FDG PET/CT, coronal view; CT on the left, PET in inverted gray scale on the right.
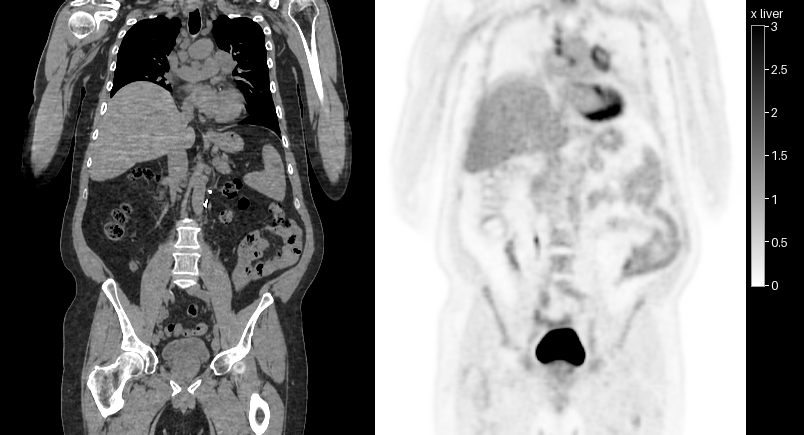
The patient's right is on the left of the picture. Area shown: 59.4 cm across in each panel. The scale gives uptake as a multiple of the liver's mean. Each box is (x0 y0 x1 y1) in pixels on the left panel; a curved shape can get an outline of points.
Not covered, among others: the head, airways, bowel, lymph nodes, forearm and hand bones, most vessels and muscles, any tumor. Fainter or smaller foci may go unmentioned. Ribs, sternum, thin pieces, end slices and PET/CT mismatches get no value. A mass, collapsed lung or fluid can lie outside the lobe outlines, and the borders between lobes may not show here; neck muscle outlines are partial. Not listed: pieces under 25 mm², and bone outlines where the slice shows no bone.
The plane lies in the middle of the trunk.
[{"structure": "urinary bladder", "location": "(162 338 208 364)", "uptake": "peak above 3 times the liver's mean, the top of the scale"}, {"structure": "liver", "location": "(90 82 181 182) and (183 129 194 148)", "uptake": "mean uptake on this slice 1.0 times the whole liver's mean"}, {"structure": "left lower lobe", "location": "outline 249,113 262,114 267,117 274,128 279,130 279,135 275,134 272,129 268,129 267,126 241,123 249,118"}, {"structure": "right lower lobe", "location": "(110 92 115 97)"}, {"structure": "right middle lobe", "location": "(111 67 170 91)", "uptake": "mean uptake 0.5 times the liver's"}, {"structure": "left upper lobe", "location": "(213 16 278 128)", "uptake": "mean uptake 0.3 times the liver's"}, {"structure": "right upper lobe", "location": "(116 18 179 72)", "uptake": "mean uptake 0.2 times the liver's"}, {"structure": "pancreas", "location": "(215 157 230 173)", "uptake": "mean uptake 0.7 times the liver's"}, {"structure": "spleen", "location": "(244 146 284 201)", "uptake": "mean uptake 0.8 times the liver's"}, {"structure": "stomach", "location": "(210 133 243 153)", "uptake": "mean uptake 0.8 times the liver's"}, {"structure": "myocardium", "location": "(215 86 243 122)", "uptake": "mean uptake 2.4 times the liver's"}, {"structure": "left atrium", "location": "(185 83 217 115)", "uptake": "mean uptake 1.0 times the liver's"}, {"structure": "right atrium", "location": "(182 101 191 112)"}, {"structure": "left ventricle", "location": "(215 94 233 116)", "uptake": "mean uptake 1.4 times the liver's"}, {"structure": "aorta", "location": "(191 170 206 216) and (188 41 212 59)", "uptake": "mean uptake 0.9 times the liver's"}, {"structure": "left iliac artery", "location": "(199 290 208 299) and (214 324 217 336)"}, {"structure": "right iliac artery", "location": "(164 294 167 304)"}, {"structure": "right external iliac artery", "location": "(158 331 163 336)"}, {"structure": "left iliac vein", "location": "(187 284 200 296)"}, {"structure": "left external iliac or femoral vein", "location": "(212 337 220 351)"}, {"structure": "right external iliac vein", "location": "(151 334 158 345)"}, {"structure": "right iliac vein", "location": "(169 278 173 288) and (165 291 171 298)"}, {"structure": "inferior vena cava", "location": "(168 110 192 203)", "uptake": "mean uptake 0.9 times the liver's"}, {"structure": "portal and splenic vein", "location": "(212 160 216 166)"}, {"structure": "pulmonary artery", "location": "(178 59 217 80)", "uptake": "mean uptake 0.9 times the liver's"}, {"structure": "left gluteus medius", "location": "(261 309 282 362)", "uptake": "mean uptake 0.3 times the liver's"}, {"structure": "right gluteus medius", "location": "(87 294 108 364)", "uptake": "mean uptake 0.3 times the liver's"}, {"structure": "left gluteus minimus", "location": "(253 313 266 367)", "uptake": "mean uptake 0.3 times the liver's"}, {"structure": "right gluteus minimus", "location": "(100 302 120 361)", "uptake": "mean uptake 0.3 times the liver's"}, {"structure": "left iliopsoas", "location": "outline 207,248 226,275 230,286 231,310 233,313 241,311 261,294 258,307 244,325 240,336 232,346 227,346 226,348 222,346 221,332 217,326 215,309 204,282 202,256 and (240 384 252 405) and (253 372 258 378)", "uptake": "mean uptake 0.3 times the liver's"}, {"structure": "right iliopsoas", "location": "(118 243 171 343)", "uptake": "mean uptake 0.3 times the liver's"}, {"structure": "left ilium, acetabulum and superior pubic ramus", "location": "outline 264,293 270,293 273,301 255,319 249,341 249,351 245,355 236,356 230,370 215,374 211,370 211,363 215,356 237,345 248,321 259,307", "uptake": "mean uptake 0.7 times the liver's"}, {"structure": "left pubic bone", "location": "(188 379 201 393)"}, {"structure": "right ilium and acetabulum", "location": "outline 108,278 114,280 121,308 126,313 137,339 146,344 155,353 157,362 153,372 145,372 145,363 143,365 138,356 126,353 121,348 122,338 124,337 121,330 121,322 115,306 102,288", "uptake": "mean uptake 0.7 times the liver's"}, {"structure": "right pubic bone", "location": "(170 381 179 396)"}, {"structure": "right clavicle", "location": "(92 0 118 9)", "uptake": "mean uptake 0.3 times the liver's"}, {"structure": "left femur", "location": "(249 393 268 434) and (233 360 244 372)", "uptake": "mean uptake 0.4 times the liver's"}, {"structure": "right femur", "location": "(87 352 143 416)", "uptake": "mean uptake 0.4 times the liver's"}, {"structure": "left humerus", "location": "outline 291,0 314,0 318,9 318,14 314,19 314,47 320,73 322,102 309,68 301,35 288,14 288,6", "uptake": "mean uptake 0.2 times the liver's"}, {"structure": "right humerus", "location": "(68 9 95 39)", "uptake": "mean uptake 0.3 times the liver's"}, {"structure": "left scapula", "location": "(269 0 278 8)"}, {"structure": "right scapula", "location": "(93 7 116 28) and (72 0 88 9)", "uptake": "mean uptake 0.3 times the liver's"}, {"structure": "vertebrae (parts of four levels)", "location": "(183 218 191 222) and (174 227 200 248) and (173 253 200 274) and (174 280 195 288)", "uptake": "mean uptake 0.9 times the liver's"}, {"structure": "right ribs", "location": "(150 15 155 18) and (127 19 136 24) and (118 31 125 37) and (112 45 117 53) and (110 62 115 69) and (107 82 111 90) and (101 103 106 113) and (92 130 97 138) and (87 158 90 166) and (83 189 86 198)"}, {"structure": "left ribs", "location": "(228 13 240 18) and (253 16 262 21) and (264 28 270 33) and (265 41 271 49) and (267 59 272 66) and (270 82 274 91) and (276 105 281 118) and (282 136 286 147) and (289 164 291 172) and (295 199 299 207)"}]
On PET there is increased uptake at (161 328 209 365), in or next to the urinary bladder (peak above 3 times the liver's mean, the top of the scale).
Focal uptake in the chest, left of the midline, next to the left upper lobe, at (215 45 233 71): peak uptake 2.4 times the liver's mean. A focus of increased uptake lies in the chest, right of the midline, at (180 38 186 55); peak uptake 2.1 times the liver's mean.